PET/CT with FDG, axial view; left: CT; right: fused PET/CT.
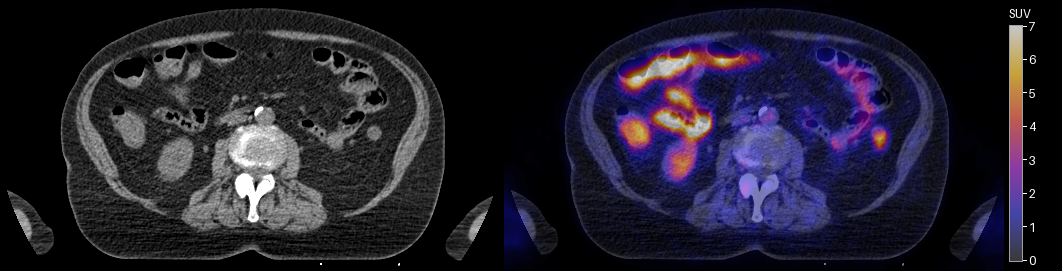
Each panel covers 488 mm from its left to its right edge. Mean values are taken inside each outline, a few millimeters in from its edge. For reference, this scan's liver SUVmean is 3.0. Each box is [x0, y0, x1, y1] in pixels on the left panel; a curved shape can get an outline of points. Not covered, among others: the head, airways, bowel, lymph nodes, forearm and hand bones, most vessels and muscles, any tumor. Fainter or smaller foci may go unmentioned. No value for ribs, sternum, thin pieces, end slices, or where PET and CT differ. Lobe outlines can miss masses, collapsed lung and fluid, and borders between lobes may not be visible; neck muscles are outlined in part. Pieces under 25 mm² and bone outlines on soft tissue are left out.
The slice passes through the abdomen.
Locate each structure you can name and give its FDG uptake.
Anatomy and uptake:
Right kidney: [158, 137, 192, 179]; SUVmean about 3.6, above the liver
Aorta: [255, 107, 274, 124]; SUVmean about 2.0, below the liver
Inferior vena cava: [230, 114, 246, 122]
Left deep back muscles: [261, 188, 322, 229]; SUVmean about 1.0
Right deep back muscles: [187, 190, 245, 226]; SUVmean about 1.0
Left psoas: [286, 139, 298, 176]; SUVmean about 1.2
Right psoas: [212, 140, 226, 176]; SUVmean about 1.0
Vertebrae (parts of two levels): [243, 132, 262, 139] and [235, 174, 248, 194] and [264, 174, 274, 188] and [241, 179, 269, 221]
On PET there is increased uptake at [174, 159, 184, 169], in or next to the right kidney (peak SUV 4.9 in this picture).
There is increased uptake outside the named organs at [123, 53, 195, 88], [163, 89, 187, 108], [122, 122, 143, 142], [204, 56, 239, 66] and [371, 134, 380, 146] (brightest of these: peak over SUV 7, where the scale ends). Uptake is also increased at [149, 111, 207, 140] (peak over SUV 7, where the scale ends).